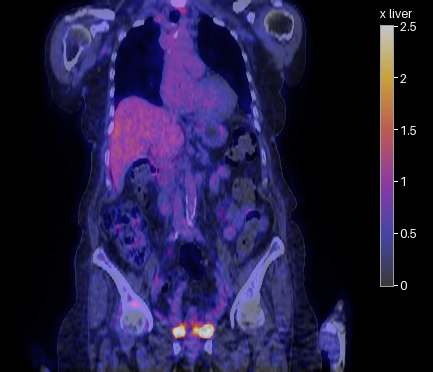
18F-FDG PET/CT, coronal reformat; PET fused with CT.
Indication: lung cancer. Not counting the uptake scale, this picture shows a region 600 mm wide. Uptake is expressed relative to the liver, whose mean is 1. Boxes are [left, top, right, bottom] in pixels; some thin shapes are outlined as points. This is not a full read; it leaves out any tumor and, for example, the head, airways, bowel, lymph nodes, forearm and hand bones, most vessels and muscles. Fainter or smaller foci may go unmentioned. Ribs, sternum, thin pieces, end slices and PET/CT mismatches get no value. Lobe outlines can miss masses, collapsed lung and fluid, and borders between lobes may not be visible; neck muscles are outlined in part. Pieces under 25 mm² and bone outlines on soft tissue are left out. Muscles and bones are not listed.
The plane lies in the middle of the trunk.
| Structure | Location | Uptake |
|---|---|---|
| urinary bladder | [192, 322, 214, 333] and [168, 328, 186, 333] | peak above 2.5 times the liver's mean, the top of the scale |
| liver | [110, 97, 183, 193] | here 1.0 times the whole liver's mean |
| right lower lobe | [115, 100, 118, 105] | - |
| right middle lobe | [114, 69, 161, 102] | mean uptake 0.3 times the liver's |
| left upper lobe | [198, 16, 250, 112] | mean uptake 0.2 times the liver's |
| right upper lobe | [115, 19, 162, 74] | mean uptake 0.2 times the liver's |
| pancreas | [163, 166, 174, 190] and [201, 153, 209, 165] | - |
| stomach | [195, 122, 227, 146] | mean uptake 0.5 times the liver's |
| myocardium | outline 209,75 219,75 227,84 230,84 233,93 236,94 234,112 228,118 223,118 222,121 205,121 204,118 198,118 191,102 191,100 195,100 202,112 206,113 207,116 222,116 223,113 228,112 231,105 231,97 229,91 223,87 219,80 211,80 210,83 204,83 203,87 198,83 201,78 208,78 | - |
| right atrium | [158, 75, 189, 115] | mean uptake 0.8 times the liver's |
| left ventricle | [192, 81, 230, 115] | mean uptake 0.7 times the liver's |
| right ventricle | [190, 103, 192, 108] | - |
| aorta | [167, 31, 193, 90] and [185, 166, 196, 215] | mean uptake 0.8 times the liver's |
| left common iliac artery | [190, 225, 202, 240] | - |
| left iliac artery | [217, 269, 229, 283] | - |
| right iliac artery | [168, 231, 177, 243] | - |
| left common iliac vein | [181, 225, 193, 240] | - |
| left external iliac vein | [226, 284, 231, 296] | - |
| right external iliac vein | [151, 284, 157, 296] | - |
| right common iliac vein | [174, 225, 179, 230] | - |
| inferior vena cava | [171, 184, 184, 224] and [168, 109, 179, 121] | - |
| portal and splenic vein | [160, 159, 169, 165] and [151, 147, 156, 155] and [197, 153, 200, 158] | - |
| pulmonary artery | [184, 56, 203, 74] | mean uptake 0.8 times the liver's |